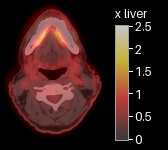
[18F]FDG PET/CT, axial slice; fused image.
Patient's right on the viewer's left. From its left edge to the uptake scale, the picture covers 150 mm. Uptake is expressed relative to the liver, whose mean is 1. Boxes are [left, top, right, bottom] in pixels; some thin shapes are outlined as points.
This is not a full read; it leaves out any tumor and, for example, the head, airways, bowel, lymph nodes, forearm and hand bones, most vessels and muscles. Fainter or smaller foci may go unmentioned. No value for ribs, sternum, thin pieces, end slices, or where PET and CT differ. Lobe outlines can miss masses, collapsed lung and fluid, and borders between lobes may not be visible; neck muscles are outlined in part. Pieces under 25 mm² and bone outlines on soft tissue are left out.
Level of the middle cervical spine.
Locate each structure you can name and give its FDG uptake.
Outlined structures:
Cervical vertebra: [35, 83, 72, 110]; mean uptake 0.6 times the liver's